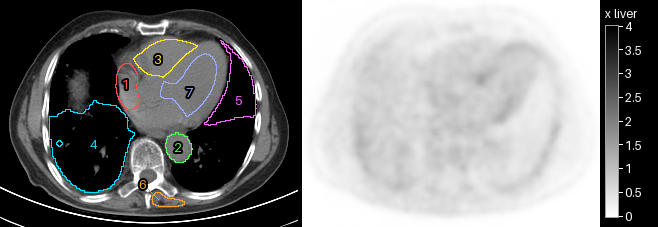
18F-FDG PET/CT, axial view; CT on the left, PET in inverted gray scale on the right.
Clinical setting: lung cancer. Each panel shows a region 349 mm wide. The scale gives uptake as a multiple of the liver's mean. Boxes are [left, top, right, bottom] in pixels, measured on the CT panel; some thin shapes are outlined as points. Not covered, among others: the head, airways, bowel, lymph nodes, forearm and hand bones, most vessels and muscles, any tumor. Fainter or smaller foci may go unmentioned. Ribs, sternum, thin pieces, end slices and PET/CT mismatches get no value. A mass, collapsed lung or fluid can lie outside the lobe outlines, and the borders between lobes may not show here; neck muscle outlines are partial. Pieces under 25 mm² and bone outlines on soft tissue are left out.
Chest.
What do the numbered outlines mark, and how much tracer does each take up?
1: right atrium, mean uptake 0.8 times the liver's
2: aorta, mean uptake 0.7 times the liver's
3: right ventricle, mean uptake 0.7 times the liver's
4: right lower lobe, mean uptake 0.7 times the liver's
5: left upper lobe, mean uptake 0.3 times the liver's
6: left deep back muscles, mean uptake 0.5 times the liver's
7: left ventricle, mean uptake 0.8 times the liver's
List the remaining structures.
Left lower lobe: [172, 117, 253, 192]; mean uptake 0.5 times the liver's
Right middle lobe: [49, 34, 127, 115]; mean uptake 0.5 times the liver's
Myocardium: outline 204,44 212,44 223,52 226,74 220,94 212,107 200,119 190,122 187,117 204,103 215,84 215,59 209,53 201,53 189,63 175,82 163,78 187,54; mean uptake 1.0 times the liver's
Left atrium: [133, 99, 185, 129]; mean uptake 0.8 times the liver's
Right deep back muscles: [112, 192, 143, 207]; mean uptake 0.5 times the liver's
Sternum: [138, 22, 165, 35]
Vertebrae (parts of two levels): [119, 140, 174, 196] and [145, 193, 150, 206]; mean uptake 0.8 times the liver's
Right ribs: [45, 56, 56, 82] and [42, 95, 48, 117] and [43, 128, 48, 150] and [48, 163, 66, 189] and [82, 194, 108, 201]
Left ribs: [233, 44, 251, 67] and [255, 83, 261, 101] and [255, 114, 260, 132] and [239, 145, 254, 174] and [183, 190, 221, 199]